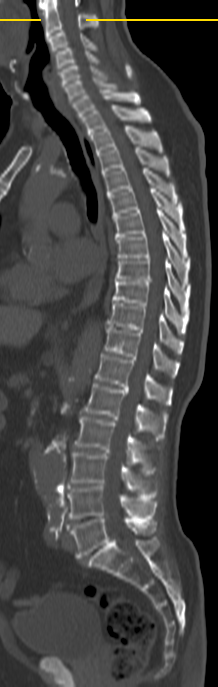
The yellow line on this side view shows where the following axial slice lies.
The line runs through the body of C2.
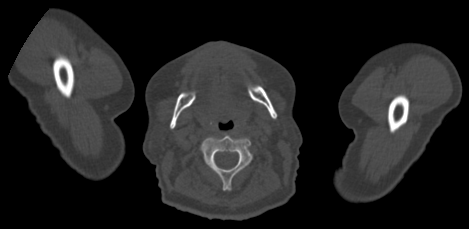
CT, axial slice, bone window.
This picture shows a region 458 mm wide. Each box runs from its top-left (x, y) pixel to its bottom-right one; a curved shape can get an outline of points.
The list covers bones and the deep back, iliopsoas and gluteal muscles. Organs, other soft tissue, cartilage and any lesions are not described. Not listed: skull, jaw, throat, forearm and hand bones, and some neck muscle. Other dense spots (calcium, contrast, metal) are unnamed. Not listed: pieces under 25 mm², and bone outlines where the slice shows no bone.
[{"structure": "C2", "location": "(202, 136) to (251, 189)"}, {"structure": "left humerus", "location": "(388, 93) to (409, 133)"}, {"structure": "right humerus", "location": "(53, 53) to (74, 98)"}]